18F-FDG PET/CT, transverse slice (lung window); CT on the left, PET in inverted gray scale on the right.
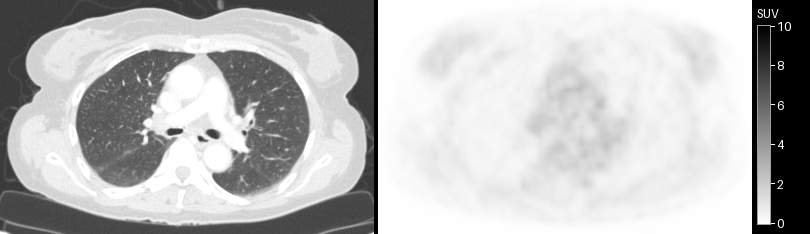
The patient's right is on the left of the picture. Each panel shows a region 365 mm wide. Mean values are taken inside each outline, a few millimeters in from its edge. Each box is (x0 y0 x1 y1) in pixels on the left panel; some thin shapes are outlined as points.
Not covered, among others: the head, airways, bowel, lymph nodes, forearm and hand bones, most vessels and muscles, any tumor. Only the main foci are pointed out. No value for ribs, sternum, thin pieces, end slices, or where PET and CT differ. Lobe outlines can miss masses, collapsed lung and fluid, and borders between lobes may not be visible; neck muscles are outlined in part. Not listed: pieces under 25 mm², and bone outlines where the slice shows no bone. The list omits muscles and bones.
Chest.
Left lower lobe, (212 151 277 196), SUVmean 0.6. Right lower lobe, (93 139 174 187), SUVmean 0.5. Left upper lobe (207 51 308 182): SUVmean 0.5. The right upper lobe is at (76 49 192 168), SUVmean 0.5. Aorta, (170 65 203 98) and (204 143 229 170), SUVmean 1.6. The pulmonary artery is at outline 213,77 225,86 225,116 243,137 240,147 224,141 206,111 182,124 164,121 197,99, SUVmean 1.7.